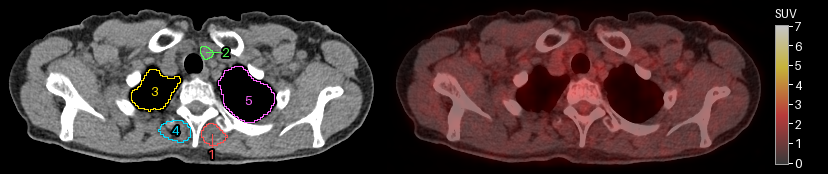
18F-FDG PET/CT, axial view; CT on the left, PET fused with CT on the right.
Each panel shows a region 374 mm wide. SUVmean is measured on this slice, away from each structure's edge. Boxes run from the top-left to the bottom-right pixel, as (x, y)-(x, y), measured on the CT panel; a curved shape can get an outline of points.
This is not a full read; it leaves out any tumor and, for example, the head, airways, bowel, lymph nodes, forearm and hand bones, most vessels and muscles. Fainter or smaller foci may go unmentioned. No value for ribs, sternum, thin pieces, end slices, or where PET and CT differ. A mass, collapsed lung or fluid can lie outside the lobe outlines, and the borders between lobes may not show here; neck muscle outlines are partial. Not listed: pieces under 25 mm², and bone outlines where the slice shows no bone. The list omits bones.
Lower neck and top of the chest.
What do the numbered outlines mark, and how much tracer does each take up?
1: left deep back muscles, SUVmean 1.0
2: left thyroid lobe
3: right upper lobe, SUVmean 0.7
4: right deep back muscles, SUVmean 1.0
5: left upper lobe, SUVmean 0.6